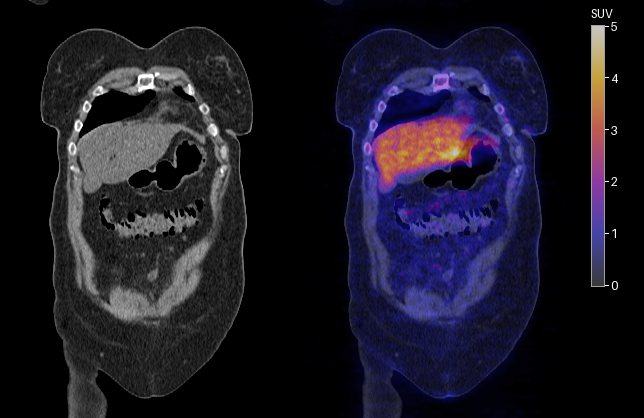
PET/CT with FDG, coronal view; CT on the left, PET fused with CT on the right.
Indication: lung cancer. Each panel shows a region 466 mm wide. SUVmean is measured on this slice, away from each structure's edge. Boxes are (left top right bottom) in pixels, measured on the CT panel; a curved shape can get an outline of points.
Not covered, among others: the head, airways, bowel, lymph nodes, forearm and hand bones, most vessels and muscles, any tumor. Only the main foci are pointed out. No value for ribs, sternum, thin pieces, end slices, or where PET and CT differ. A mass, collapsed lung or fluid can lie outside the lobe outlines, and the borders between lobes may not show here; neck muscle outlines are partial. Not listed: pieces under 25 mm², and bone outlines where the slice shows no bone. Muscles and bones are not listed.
The plane lies in the front part of the trunk.
On this slice:
Liver: (77 122 180 192); SUVmean about 2.8 away from the focus
Right middle lobe: (81 90 154 132); SUVmean about 0.6
Left upper lobe: (175 88 192 98)
Right upper lobe: (110 92 117 93)
Stomach: (126 139 206 190); SUVmean about 0.4; in or next to it: peak SUV 4.7 in this picture
Focal uptake in the liver, at (147 148 162 156): peak over SUV 5, where the scale ends.